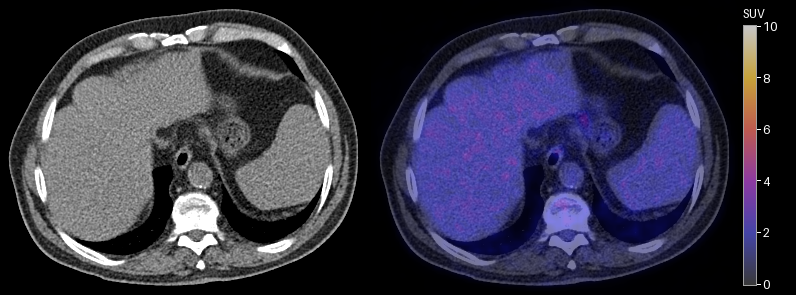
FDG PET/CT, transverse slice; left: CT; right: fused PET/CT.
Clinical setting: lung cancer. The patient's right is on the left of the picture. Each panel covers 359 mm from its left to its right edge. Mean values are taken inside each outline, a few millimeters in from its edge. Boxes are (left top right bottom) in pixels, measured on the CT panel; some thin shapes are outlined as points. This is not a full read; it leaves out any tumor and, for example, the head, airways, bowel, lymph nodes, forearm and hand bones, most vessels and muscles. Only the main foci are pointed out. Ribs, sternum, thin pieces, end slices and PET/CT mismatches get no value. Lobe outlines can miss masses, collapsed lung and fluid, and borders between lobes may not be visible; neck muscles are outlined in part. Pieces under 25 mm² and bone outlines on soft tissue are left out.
Lower chest and upper abdomen.
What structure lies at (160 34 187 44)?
Sternum.
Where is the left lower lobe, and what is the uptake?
Outline 223,188 243,214 268,222 297,214 309,205 318,191 319,196 307,218 293,231 273,241 257,242 238,233 221,210; SUVmean 1.0, below the liver.
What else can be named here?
Stomach: (217 98 250 154); SUVmean 1.6, below the liver
Right deep back muscles: (141 249 194 271); SUVmean 0.7
Left ribs: (278 43 290 54) and (315 92 328 128) and (317 166 331 213) and (214 227 223 238) and (258 240 290 251)
Vertebrae (parts of two levels): (174 203 217 231) and (178 237 216 253) and (197 260 204 268)
Right lower lobe: outline 163,166 170,168 167,190 171,210 164,228 151,244 133,253 117,254 95,250 81,242 105,242 139,228 151,216 155,204 154,171; SUVmean 0.8, well below the liver
Liver: (44 51 210 239); SUVmean 2.1
Spleen: (235 105 325 208); SUVmean 1.9, similar to the liver
Inferior vena cava: (149 126 168 148)
Left deep back muscles: (205 248 253 267); SUVmean 0.9
Left upper lobe: (278 52 302 77)
Aorta: (188 163 213 188); SUVmean 1.8, similar to the liver
Right ribs: (43 102 54 141) and (35 169 45 202) and (168 227 179 240) and outline 61,234 109,260 114,262 124,260 124,262 111,265 94,261 72,248 64,241